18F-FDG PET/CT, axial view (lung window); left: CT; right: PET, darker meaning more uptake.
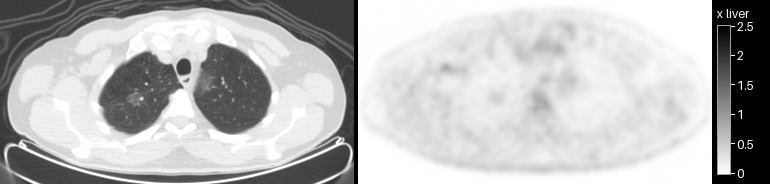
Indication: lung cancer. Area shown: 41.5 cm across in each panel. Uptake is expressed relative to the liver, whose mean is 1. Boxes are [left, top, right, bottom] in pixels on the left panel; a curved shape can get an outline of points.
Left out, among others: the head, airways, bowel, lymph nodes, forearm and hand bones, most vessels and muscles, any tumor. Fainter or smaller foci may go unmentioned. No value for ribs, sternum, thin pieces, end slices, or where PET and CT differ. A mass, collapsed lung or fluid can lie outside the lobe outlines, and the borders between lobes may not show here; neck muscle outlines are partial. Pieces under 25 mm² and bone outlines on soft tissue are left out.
The slice passes through the chest.
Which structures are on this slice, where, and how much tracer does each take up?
The left lower lobe is at [204, 113, 260, 133], mean uptake 0.2 times the liver's. The left upper lobe is at [194, 43, 271, 118], mean uptake 0.2 times the liver's. Right upper lobe [99, 52, 181, 133]: mean uptake 0.2 times the liver's. Left deep back muscles, [184, 132, 209, 151], mean uptake 0.3 times the liver's. Right deep back muscles, [152, 133, 175, 151], mean uptake 0.3 times the liver's. The left clavicle is at [195, 29, 209, 41]. Right clavicle: [152, 35, 169, 49]. Left scapula at outline 295,108 303,108 304,114 293,122 280,139 279,156 275,164 272,164 266,146 246,144 232,150 240,140 268,139 284,130. The right scapula is at outline 54,99 67,103 69,120 79,132 90,137 117,140 125,150 117,146 108,148 103,144 93,143 87,154 79,159 73,152 75,136 64,114 56,108, mean uptake 0.3 times the liver's. The sternum is at [157, 20, 202, 37]. The vertebrae (parts of two levels) are at [167, 92, 192, 117] and [166, 123, 177, 130] and [182, 124, 194, 130] and [168, 127, 194, 136] and [154, 133, 163, 138], mean uptake 0.7 times the liver's. The right ribs are at [126, 40, 143, 58] and [100, 67, 112, 84] and [92, 102, 98, 113] and [163, 114, 166, 119] and [98, 122, 109, 133] and outline 159,123 161,123 159,127 148,138 127,145 123,144 125,140 137,136. The left ribs are at [217, 28, 235, 46] and [249, 51, 264, 68] and [272, 92, 278, 104] and [263, 114, 274, 126] and [207, 130, 250, 144].